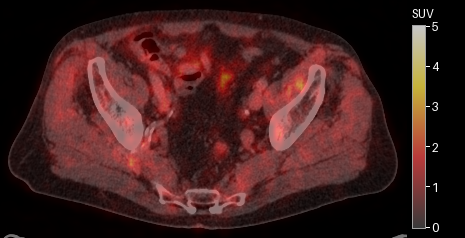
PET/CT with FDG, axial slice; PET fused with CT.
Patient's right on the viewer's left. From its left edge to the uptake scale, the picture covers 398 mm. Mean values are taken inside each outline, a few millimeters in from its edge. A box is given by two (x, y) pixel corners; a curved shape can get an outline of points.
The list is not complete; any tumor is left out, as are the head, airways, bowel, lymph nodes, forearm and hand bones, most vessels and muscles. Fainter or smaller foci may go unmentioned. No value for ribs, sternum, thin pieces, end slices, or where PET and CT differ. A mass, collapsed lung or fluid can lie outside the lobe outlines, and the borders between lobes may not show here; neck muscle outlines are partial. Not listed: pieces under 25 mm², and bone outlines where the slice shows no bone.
Pelvic level.
The left external iliac artery is at (257, 76)-(267, 89). Right iliac artery at (148, 70)-(164, 99). The left external iliac vein is at (248, 89)-(262, 109). Right iliac vein at (160, 92)-(171, 109). The left gluteus maximus is at outline (354, 149) (361, 150) (362, 166) (351, 177) (289, 192) (265, 205) (249, 208) (248, 201) (252, 196) (283, 173) (321, 166), mean SUV 0.7. The right gluteus maximus is at outline (52, 146) (68, 147) (94, 163) (147, 184) (156, 195) (159, 206) (146, 208) (125, 195) (61, 174) (52, 159), mean SUV 0.6. The left gluteus medius is at (286, 78)-(368, 165), mean SUV 1.0. Right gluteus medius (46, 70)-(122, 163): mean SUV 1.0. Left gluteus minimus, outline (334, 72) (341, 73) (344, 82) (333, 114) (325, 125) (302, 142) (300, 136) (325, 105) (328, 78), mean SUV 0.7. Right gluteus minimus outline (72, 61) (79, 61) (84, 69) (88, 95) (104, 118) (110, 135) (101, 132) (78, 105) (69, 68): mean SUV 0.9. Left iliopsoas muscle outline (315, 49) (321, 49) (324, 57) (308, 67) (301, 88) (284, 105) (271, 111) (266, 109) (263, 89) (279, 80): mean SUV 1.4. The right iliopsoas muscle is at outline (91, 44) (107, 52) (144, 81) (147, 91) (139, 105) (129, 103) (112, 85) (103, 61) (86, 49), mean SUV 0.9. Left iliac bone, (269, 64)-(325, 149), mean SUV 0.9. Right iliac bone (88, 58)-(142, 151): mean SUV 0.9. Sacrum (155, 183)-(245, 212): mean SUV 0.7.